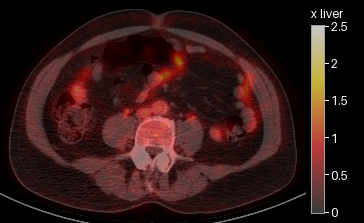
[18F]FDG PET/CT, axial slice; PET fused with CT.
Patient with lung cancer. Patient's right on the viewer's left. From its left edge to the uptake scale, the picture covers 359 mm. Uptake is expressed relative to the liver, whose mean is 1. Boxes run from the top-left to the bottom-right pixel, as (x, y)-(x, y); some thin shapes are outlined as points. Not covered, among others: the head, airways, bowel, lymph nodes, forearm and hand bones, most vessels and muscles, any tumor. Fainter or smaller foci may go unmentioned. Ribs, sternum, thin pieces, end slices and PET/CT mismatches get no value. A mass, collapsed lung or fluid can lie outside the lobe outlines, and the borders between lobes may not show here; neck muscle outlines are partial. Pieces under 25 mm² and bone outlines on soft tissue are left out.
Abdominal level.
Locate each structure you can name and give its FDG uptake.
[{"structure": "aorta", "location": "(152, 101)-(169, 114)"}, {"structure": "inferior vena cava", "location": "(137, 108)-(151, 118)"}, {"structure": "left deep back muscles", "location": "(156, 168)-(204, 199)", "uptake": "mean uptake 0.3 times the liver's"}, {"structure": "right deep back muscles", "location": "(96, 164)-(144, 198)", "uptake": "mean uptake 0.3 times the liver's"}, {"structure": "left psoas", "location": "(178, 120)-(201, 153)", "uptake": "mean uptake 0.3 times the liver's"}, {"structure": "right psoas", "location": "(104, 115)-(134, 147)", "uptake": "mean uptake 0.4 times the liver's"}, {"structure": "vertebrae (parts of two levels)", "location": "outline (158, 117) (173, 124) (173, 151) (191, 159) (178, 158) (167, 171) (163, 171) (165, 160) (162, 157) (158, 157) (152, 164) (155, 157) (163, 151) (161, 147) (154, 145) (144, 147) (147, 156) (141, 157) (139, 168) (129, 156) (117, 158) (133, 149) (139, 125) (147, 119) and (140, 157)-(147, 168) and (157, 158)-(163, 171)", "uptake": "mean uptake 0.8 times the liver's"}]